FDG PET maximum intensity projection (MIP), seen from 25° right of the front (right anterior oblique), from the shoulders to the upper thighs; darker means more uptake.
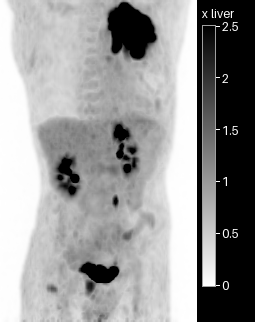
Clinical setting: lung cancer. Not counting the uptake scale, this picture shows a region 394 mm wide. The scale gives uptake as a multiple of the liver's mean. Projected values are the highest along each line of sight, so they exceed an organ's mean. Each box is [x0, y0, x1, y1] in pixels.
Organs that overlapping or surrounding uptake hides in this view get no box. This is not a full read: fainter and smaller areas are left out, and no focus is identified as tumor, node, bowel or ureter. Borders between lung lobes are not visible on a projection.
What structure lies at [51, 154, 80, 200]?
Right kidney, peak above the display maximum of 2.5 x liver.
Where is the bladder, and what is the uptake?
At [78, 261, 120, 285]; peak above the display maximum of 2.5 x liver.
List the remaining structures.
Left kidney: [107, 119, 142, 180]; peak above the display maximum of 2.5 x liver
An area of increased uptake lies in the chest, left of the midline, covering [105, 1, 156, 60]; peak above the display maximum of 2.5 x liver.
Further increased uptake at [87, 281, 93, 292] (up to 2.3 x liver) lies outside the named organs, though on this projection it may overlap them. There is also increased uptake at [112, 196, 118, 205] on this projection (peak above the display maximum of 2.5 x liver).